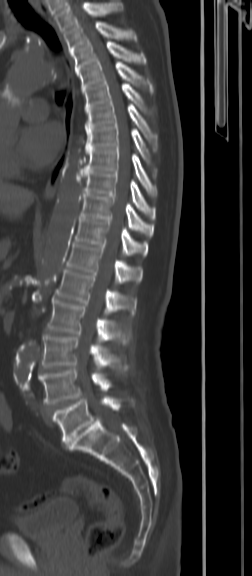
CT, curved sagittal reformat along the spine, bone window.
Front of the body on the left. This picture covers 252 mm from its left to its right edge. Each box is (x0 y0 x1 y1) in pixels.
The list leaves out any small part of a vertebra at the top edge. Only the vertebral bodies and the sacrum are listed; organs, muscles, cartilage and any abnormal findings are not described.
The C7 vertebra is at (48 0 62 11) (cut by the top edge). The T1 vertebra is at (57 10 74 27). The T2 vertebra is at (65 28 86 49). T3 at (72 48 94 66). T4 at (78 65 103 86). The T5 vertebra is at (84 85 110 106). T6: (89 107 115 125). T7: (89 126 118 148). T8 at (89 152 118 170). T9 at (87 173 116 195). T10 at (83 197 111 218). T11: (77 219 108 243). T12: (68 244 102 272). L1 at (59 273 94 302). L2 at (50 302 84 331). The L3 vertebra is at (43 337 77 366). L4 at (41 371 79 404). L5 at (55 401 90 440). Sacrum and coccyx: (69 419 157 567).